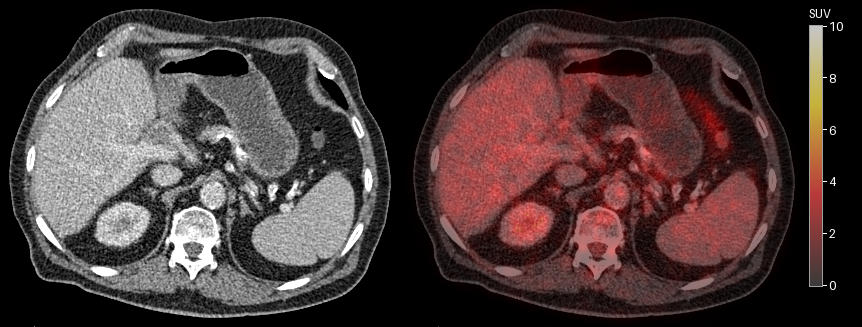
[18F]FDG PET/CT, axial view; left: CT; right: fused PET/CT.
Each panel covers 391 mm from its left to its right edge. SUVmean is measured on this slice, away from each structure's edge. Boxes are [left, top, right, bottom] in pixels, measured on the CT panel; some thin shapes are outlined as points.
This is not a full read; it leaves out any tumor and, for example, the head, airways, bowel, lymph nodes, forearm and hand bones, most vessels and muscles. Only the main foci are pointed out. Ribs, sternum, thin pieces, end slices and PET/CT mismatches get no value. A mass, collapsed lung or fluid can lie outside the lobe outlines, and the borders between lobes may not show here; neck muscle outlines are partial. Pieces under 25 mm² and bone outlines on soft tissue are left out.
The slice passes through the abdomen.
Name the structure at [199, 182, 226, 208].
Aorta, mean SUV 2.3.
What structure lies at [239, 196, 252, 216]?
Left adrenal.
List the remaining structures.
Right kidney: [96, 202, 149, 245]; mean SUV 3.1
Stomach with its contents: [157, 46, 300, 181]; mean SUV 1.2
Right adrenal: [144, 188, 156, 199]
IVC: [151, 165, 181, 185]; mean SUV 1.5
Right ribs: [47, 86, 63, 107] and [27, 148, 33, 172] and [37, 219, 63, 250] and [93, 268, 116, 275]
Portal or splenic vein: [128, 137, 170, 158] and [282, 203, 289, 208]; mean SUV 2.2
Spleen: [251, 169, 353, 265]; mean SUV 1.9
Left ribs: [353, 117, 363, 138] and [365, 169, 370, 192] and [341, 225, 361, 255] and [276, 279, 307, 290]
Liver: [34, 57, 186, 236] and [156, 48, 198, 59]; mean SUV 2.4
Pancreas: [201, 125, 230, 139] and [233, 137, 238, 144]
Left paraspinal muscles: [197, 270, 263, 301]; mean SUV 0.8
Right paraspinal muscles: [122, 262, 186, 290]; mean SUV 0.9
Upper lobe of the left lung: [321, 76, 346, 107]
Vertebrae (parts of two levels): [170, 208, 216, 267] and outline 173,257 183,257 190,262 198,262 199,260 210,260 210,262 202,265 191,278 187,268 181,262 173,261; mean SUV 2.4